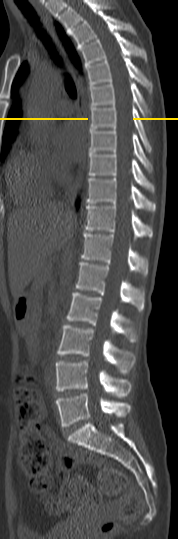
The yellow line on this side view shows where the following axial slice lies.
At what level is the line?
The line runs through the body of T7.
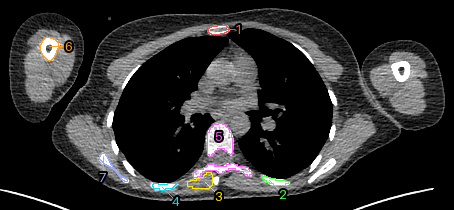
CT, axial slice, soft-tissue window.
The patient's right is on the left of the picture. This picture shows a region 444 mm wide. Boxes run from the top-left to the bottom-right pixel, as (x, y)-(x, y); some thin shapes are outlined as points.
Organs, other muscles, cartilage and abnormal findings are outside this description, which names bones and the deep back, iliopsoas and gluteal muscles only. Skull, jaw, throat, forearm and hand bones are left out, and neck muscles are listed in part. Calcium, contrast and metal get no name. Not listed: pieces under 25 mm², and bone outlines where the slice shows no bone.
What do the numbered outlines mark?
1: sternum
2: left 7th rib
3: right deep back muscles
4: right 7th rib
5: T7 vertebra
6: right humerus
7: right scapula
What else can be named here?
Part of T6: (213, 177)-(218, 183)
Left 3rd rib: (293, 44)-(312, 62)
Left 4th rib: (329, 90)-(335, 105)
Left 5th rib: (330, 126)-(334, 140)
Left 6th rib: (309, 155)-(320, 171)
Right 3rd rib: (122, 66)-(138, 88)
Right 4th rib: (107, 112)-(112, 126)
Right 5th rib: (112, 141)-(117, 153)
Right 6th rib: (124, 161)-(134, 176)
Left humerus: (391, 61)-(410, 81)
Left scapula: (309, 158)-(335, 181)
Left deep back muscles: (224, 172)-(255, 188)